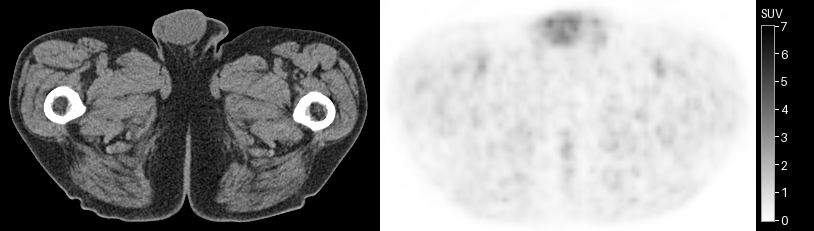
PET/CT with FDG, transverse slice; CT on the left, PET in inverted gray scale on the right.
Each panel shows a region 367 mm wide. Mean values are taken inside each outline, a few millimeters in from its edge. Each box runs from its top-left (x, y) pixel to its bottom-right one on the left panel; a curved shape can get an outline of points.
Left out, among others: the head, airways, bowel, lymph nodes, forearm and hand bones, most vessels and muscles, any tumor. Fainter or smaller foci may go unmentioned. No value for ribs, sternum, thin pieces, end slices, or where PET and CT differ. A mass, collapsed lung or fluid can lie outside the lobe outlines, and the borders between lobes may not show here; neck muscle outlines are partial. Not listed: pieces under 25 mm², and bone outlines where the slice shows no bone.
Level of the upper thighs, below the pelvic bones.
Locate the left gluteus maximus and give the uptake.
At (225, 146) to (313, 205); mean SUV 0.6.
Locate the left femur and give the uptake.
At (294, 91) to (334, 129); mean SUV 0.8.
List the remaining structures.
Right femur: (44, 86) to (84, 123); mean SUV 0.9
Right gluteus maximus: (72, 148) to (147, 204); mean SUV 0.6